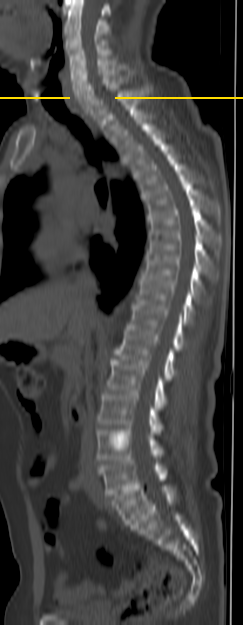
The yellow line on this side view shows where the following axial slice lies.
The slice is at C7.
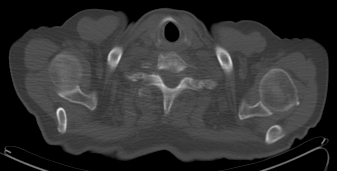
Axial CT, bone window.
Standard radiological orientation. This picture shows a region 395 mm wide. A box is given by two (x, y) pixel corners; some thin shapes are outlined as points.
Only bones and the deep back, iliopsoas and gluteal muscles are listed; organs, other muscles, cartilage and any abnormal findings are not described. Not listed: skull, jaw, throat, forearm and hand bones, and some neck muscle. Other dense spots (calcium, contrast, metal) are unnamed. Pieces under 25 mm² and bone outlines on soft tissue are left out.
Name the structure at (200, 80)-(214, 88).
Left 1st rib.
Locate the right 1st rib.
At (127, 73)-(143, 80).
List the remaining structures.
Left clavicle: (217, 47)-(232, 74)
Part of T2: (139, 89)-(146, 95)
C7 vertebra: (157, 53)-(188, 72) and (142, 63)-(150, 67)
Right clavicle: (107, 47)-(121, 70)
Left deep back muscles: (171, 94)-(193, 122)
Right scapula: (56, 86)-(96, 109) and (56, 107)-(66, 132)
Left humerus: (259, 69)-(298, 112)
Right humerus: (49, 52)-(82, 89)
Part of T1: outline (146, 75) (158, 75) (162, 83) (171, 89) (185, 77) (198, 81) (201, 88) (183, 89) (165, 113) (163, 93) (156, 85) (143, 83)
Left scapula: (239, 100)-(273, 118) and (266, 124)-(283, 142)
Right deep back muscles: (137, 91)-(160, 119)